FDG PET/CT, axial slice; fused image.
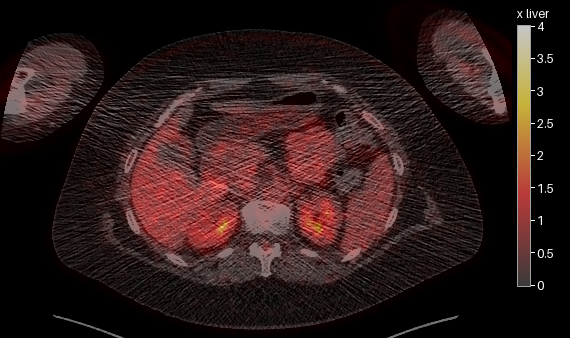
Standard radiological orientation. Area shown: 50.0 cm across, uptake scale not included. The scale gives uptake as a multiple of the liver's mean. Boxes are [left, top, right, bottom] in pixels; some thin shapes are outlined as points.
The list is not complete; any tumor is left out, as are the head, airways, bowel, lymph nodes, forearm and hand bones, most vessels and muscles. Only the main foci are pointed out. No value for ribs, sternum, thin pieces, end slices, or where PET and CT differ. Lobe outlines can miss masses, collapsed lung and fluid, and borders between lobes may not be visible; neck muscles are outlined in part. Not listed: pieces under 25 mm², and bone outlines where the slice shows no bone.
The slice passes through the abdomen.
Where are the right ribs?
At [155, 112, 168, 126] and [124, 151, 136, 173] and [127, 211, 139, 234] and [218, 248, 233, 256] and [167, 254, 187, 265].
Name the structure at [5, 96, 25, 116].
Right humerus.
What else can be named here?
Vertebrae (parts of two levels): [243, 200, 290, 220] and [250, 243, 256, 248] and [252, 247, 278, 276]; mean uptake 0.5 times the liver's
Aorta: [265, 177, 286, 198]; mean uptake 0.7 times the liver's
Gallbladder: [167, 136, 194, 159]; mean uptake 0.5 times the liver's
Right deep back muscles: [204, 252, 259, 282]; mean uptake 0.2 times the liver's
Left adrenal gland: [293, 186, 300, 192]
Left deep back muscles: [272, 252, 330, 282]; mean uptake 0.2 times the liver's
Left kidney: [298, 193, 341, 244]; mean uptake 1.3 times the liver's
Right kidney: [190, 202, 237, 247]; mean uptake 1.3 times the liver's
Left humerus: [488, 81, 505, 112]; mean uptake 0.2 times the liver's
Liver: [130, 102, 229, 250] and [209, 99, 261, 113]; mean uptake on this slice 0.9 times the whole liver's mean
Inferior vena cava: [230, 176, 255, 196]; mean uptake 0.9 times the liver's
Left ribs: [365, 114, 382, 128] and [394, 155, 402, 174] and [385, 209, 396, 230] and [341, 249, 359, 260] and [301, 249, 316, 256]
Pancreas: [229, 140, 268, 173]; mean uptake 0.7 times the liver's
Spleen: [341, 154, 393, 250]; mean uptake 0.7 times the liver's
Stomach: [201, 88, 321, 150]; mean uptake 0.4 times the liver's
Increased uptake in or close to the left kidney lies at [314, 224, 320, 231]; peak uptake 2.5 times the liver's mean. Increased uptake in or close to the right kidney lies at [219, 221, 226, 231]; peak uptake 2.4 times the liver's mean.